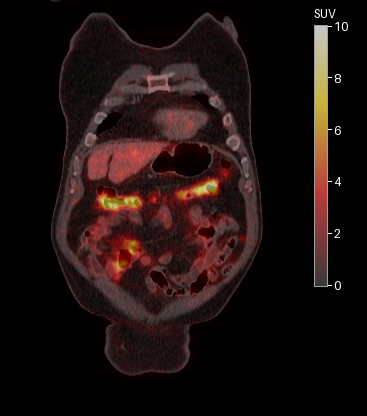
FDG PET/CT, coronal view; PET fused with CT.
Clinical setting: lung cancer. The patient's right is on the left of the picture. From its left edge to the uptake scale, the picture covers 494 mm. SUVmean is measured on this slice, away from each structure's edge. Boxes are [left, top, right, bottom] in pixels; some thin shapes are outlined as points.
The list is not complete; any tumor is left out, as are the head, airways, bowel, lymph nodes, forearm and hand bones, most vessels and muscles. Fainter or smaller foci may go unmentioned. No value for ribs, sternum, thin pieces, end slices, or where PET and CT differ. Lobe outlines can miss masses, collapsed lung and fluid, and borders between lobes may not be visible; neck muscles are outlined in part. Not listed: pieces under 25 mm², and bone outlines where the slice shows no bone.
The plane lies in the front part of the trunk.
Liver [87, 141, 165, 183]: SUVmean 2.5. Right middle lobe at [96, 114, 119, 132]. Left upper lobe at [197, 96, 212, 108]. The stomach is at [150, 142, 212, 177], SUVmean 0.6. Myocardium: [190, 111, 207, 128]. Right ventricle, [155, 107, 196, 138], SUVmean 1.3. Sternum: [147, 75, 168, 91]. The right ribs are at [95, 112, 104, 123] and [84, 133, 95, 145]. Left ribs: [213, 96, 219, 104] and [224, 114, 230, 125] and [227, 135, 238, 147] and [241, 157, 245, 162].
There is also increased uptake at [176, 180, 217, 200], [123, 240, 138, 254], [112, 259, 127, 271], [114, 253, 117, 256] and [154, 197, 155, 200] (highest among them: peak above SUV 10, the top of the scale), outside the named organs. Uptake is also increased at [98, 193, 140, 211] (peak SUV 8.8 in this picture).